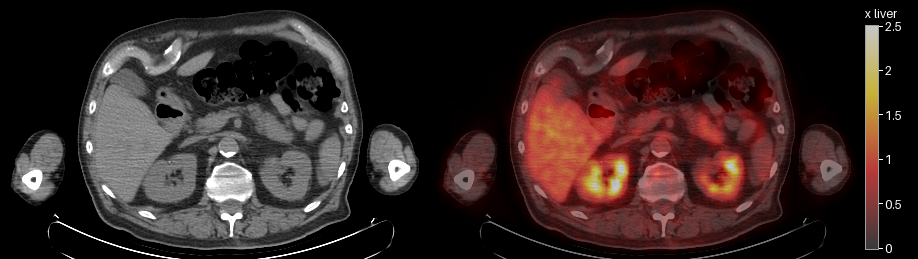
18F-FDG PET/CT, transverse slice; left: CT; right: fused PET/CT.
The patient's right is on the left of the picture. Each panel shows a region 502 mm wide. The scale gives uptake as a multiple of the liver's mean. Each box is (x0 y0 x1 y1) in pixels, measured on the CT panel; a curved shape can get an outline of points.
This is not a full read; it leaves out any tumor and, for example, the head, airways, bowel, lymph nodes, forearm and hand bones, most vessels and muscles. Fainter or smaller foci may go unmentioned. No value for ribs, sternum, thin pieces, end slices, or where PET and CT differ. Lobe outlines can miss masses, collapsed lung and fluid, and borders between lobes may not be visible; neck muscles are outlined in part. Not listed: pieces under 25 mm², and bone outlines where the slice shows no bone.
The slice passes through the abdomen.
Gallbladder, (114 69 146 95), mean uptake 0.5 times the liver's. Left kidney (261 151 310 200): mean uptake 1.4 times the liver's. Right kidney (143 153 196 201): mean uptake 1.7 times the liver's. Liver (93 84 172 201) and (180 51 211 74): mean uptake on this slice 1.1 times the whole liver's mean. Pancreas, outline 253,103 258,103 262,111 269,112 290,130 290,140 278,141 266,136 256,127 255,121 245,109 237,111 236,114 215,115 207,119 206,124 217,128 205,133 197,131 196,120 204,118 209,112 218,112 229,107 246,107, mean uptake 0.9 times the liver's. Spleen (319 135 340 184): mean uptake 0.5 times the liver's. Stomach: (163 91 169 97). Aorta (219 137 237 155): mean uptake 0.6 times the liver's. Inferior vena cava: (189 137 203 142). The portal and splenic vein is at (207 115 233 127). Left deep back muscles (236 213 295 238): mean uptake 0.3 times the liver's. Right deep back muscles, (160 215 226 237), mean uptake 0.3 times the liver's. Right psoas at (201 194 207 204). The left humerus is at (389 160 409 179), mean uptake 0.1 times the liver's. The right humerus is at (22 169 41 189), mean uptake 0.1 times the liver's. The vertebrae (parts of two levels) are at (208 163 249 187) and (211 194 248 201) and (221 213 241 234), mean uptake 0.8 times the liver's. The right ribs are at (90 101 94 113) and (87 142 91 152) and (103 186 113 197) and (139 211 154 218). Left ribs at (342 103 347 111) and (346 125 351 133) and (338 163 344 177) and (305 202 319 211).
Increased uptake in or close to the left kidney lies at (294 161 303 171); peak over 2.5 x liver, where the scale ends. Increased uptake in or close to the right kidney lies at (158 170 167 190), (179 178 187 192) and (185 162 193 176); highest among them: peak over 2.5 x liver, where the scale ends.